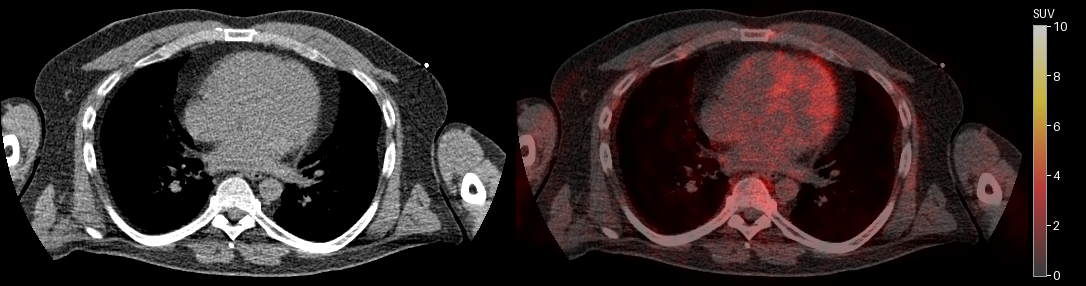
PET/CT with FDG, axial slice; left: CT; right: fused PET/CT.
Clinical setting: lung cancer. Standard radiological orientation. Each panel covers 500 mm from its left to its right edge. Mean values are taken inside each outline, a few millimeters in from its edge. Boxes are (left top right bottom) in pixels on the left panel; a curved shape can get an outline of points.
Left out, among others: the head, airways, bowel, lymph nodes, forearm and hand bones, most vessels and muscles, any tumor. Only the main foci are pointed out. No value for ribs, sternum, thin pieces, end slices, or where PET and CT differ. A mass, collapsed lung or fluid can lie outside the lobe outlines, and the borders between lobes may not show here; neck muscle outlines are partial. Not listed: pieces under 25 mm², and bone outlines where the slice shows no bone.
Thoracic level.
[{"structure": "left lower lobe", "location": "(274 145 377 241)", "uptake": "SUVmean 0.4"}, {"structure": "right lower lobe", "location": "(103 145 213 233)", "uptake": "SUVmean 0.4"}, {"structure": "right middle lobe", "location": "(101 57 194 159)", "uptake": "SUVmean 0.4"}, {"structure": "left upper lobe", "location": "(312 72 379 158)", "uptake": "SUVmean 0.3"}, {"structure": "myocardium", "location": "outline 284,63 299,63 307,68 319,88 316,128 308,141 299,145 292,144 291,139 300,128 308,108 308,89 299,76 294,73 281,76 265,99 243,110 263,77", "uptake": "SUVmean 2.8"}, {"structure": "left atrium", "location": "(212 123 290 168)", "uptake": "SUVmean 1.5"}, {"structure": "right atrium", "location": "(183 86 239 141)", "uptake": "SUVmean 1.1"}, {"structure": "left ventricle", "location": "(243 74 307 139)", "uptake": "SUVmean 1.8"}, {"structure": "right ventricle", "location": "(208 51 285 110)", "uptake": "SUVmean 1.4"}, {"structure": "aorta", "location": "(258 177 282 202)", "uptake": "SUVmean 1.4"}, {"structure": "left deep back muscles", "location": "(240 233 282 259)", "uptake": "SUVmean 1.0"}, {"structure": "right deep back muscles", "location": "(189 229 227 258)", "uptake": "SUVmean 0.8"}, {"structure": "left humerus", "location": "(461 173 485 204)", "uptake": "SUVmean 1.1"}, {"structure": "right humerus", "location": "(3 134 18 165)", "uptake": "SUVmean 1.3"}, {"structure": "right scapula", "location": "(88 228 99 237)"}, {"structure": "sternum", "location": "(222 29 255 40)"}, {"structure": "vertebrae (parts of two levels)", "location": "(215 177 256 212) and (215 216 227 222) and (240 216 253 222) and outline 214,219 228,226 239,226 249,222 253,222 254,225 244,228 232,239 225,230 212,224", "uptake": "SUVmean 1.8"}, {"structure": "right ribs", "location": "(135 54 162 65) and (98 74 117 95) and (83 108 94 128) and (84 145 96 171) and outline 211,200 215,211 209,221 183,237 162,244 138,241 111,215 111,211 143,236 165,236 199,218"}, {"structure": "left ribs", "location": "(354 71 376 91) and (383 103 394 125) and (383 145 394 176) and outline 258,205 278,227 311,243 337,239 376,205 367,224 350,241 330,252 297,247 269,234 253,216"}]
A focus of increased uptake lies in the chest, left of the midline, next to the spine and the aorta, at (242 178 254 193); peak SUV 3.7 in this picture. At the edge of a vertebra, degenerative change or muscle can take up FDG; infection, inflammation or a tumor can look the same.